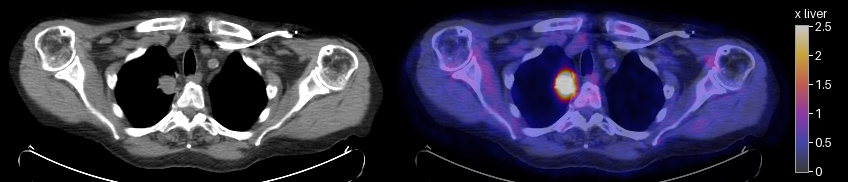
18F-FDG PET/CT, transverse slice; left: CT; right: fused PET/CT.
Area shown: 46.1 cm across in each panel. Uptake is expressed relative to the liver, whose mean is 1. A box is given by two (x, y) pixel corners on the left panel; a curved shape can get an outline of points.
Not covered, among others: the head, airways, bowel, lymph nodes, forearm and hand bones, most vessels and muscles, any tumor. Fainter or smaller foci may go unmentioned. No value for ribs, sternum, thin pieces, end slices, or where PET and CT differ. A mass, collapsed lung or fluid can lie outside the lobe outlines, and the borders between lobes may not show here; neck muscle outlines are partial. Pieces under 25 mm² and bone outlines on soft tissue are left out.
The slice passes through the thoracic inlet.
[{"structure": "upper lobe of the left lung", "location": "(210, 53)-(266, 130)", "uptake": "about 0.2 x liver"}, {"structure": "upper lobe of the right lung", "location": "(116, 47)-(174, 126)", "uptake": "about 0.3 x liver"}, {"structure": "left paraspinal muscles", "location": "(193, 129)-(215, 146)", "uptake": "about 0.3 x liver"}, {"structure": "right paraspinal muscles", "location": "(159, 129)-(184, 147)", "uptake": "about 0.4 x liver"}, {"structure": "left clavicle", "location": "(210, 21)-(251, 39)", "uptake": "about 0.7 x liver"}, {"structure": "right clavicle", "location": "(137, 18)-(184, 31)", "uptake": "about 0.5 x liver"}, {"structure": "left humerus", "location": "(314, 45)-(357, 89)", "uptake": "about 0.3 x liver"}, {"structure": "right humerus", "location": "(35, 26)-(75, 71)", "uptake": "about 0.5 x liver"}, {"structure": "left scapula", "location": "outline (312, 69) (328, 91) (310, 99) (290, 121) (266, 133) (257, 144) (261, 133) (296, 104) (299, 82)", "uptake": "about 0.6 x liver"}, {"structure": "right scapula", "location": "outline (76, 56) (86, 71) (83, 90) (87, 99) (114, 126) (117, 137) (109, 125) (89, 108) (81, 95) (65, 79) (56, 75) (56, 72) (66, 67)", "uptake": "about 0.6 x liver"}, {"structure": "vertebrae (parts of three levels)", "location": "(187, 82)-(199, 88) and (178, 87)-(203, 108) and (162, 112)-(186, 131) and (193, 113)-(216, 134) and (183, 122)-(197, 132)", "uptake": "about 0.8 x liver"}, {"structure": "right ribs", "location": "(126, 48)-(144, 61) and (108, 75)-(116, 88) and (113, 105)-(123, 117) and outline (170, 112) (171, 117) (160, 129) (140, 135) (130, 134) (126, 130) (153, 126)"}, {"structure": "left ribs", "location": "(243, 56)-(259, 73) and (266, 86)-(276, 98) and (259, 109)-(268, 121) and outline (210, 119) (231, 131) (241, 133) (250, 132) (251, 134) (247, 138) (239, 139) (220, 133)"}]
There is a focus of increased uptake in the right lung field, in or next to the upper lobe of the right lung (peak above the display maximum of 2.5 x liver), at (157, 69)-(179, 99).